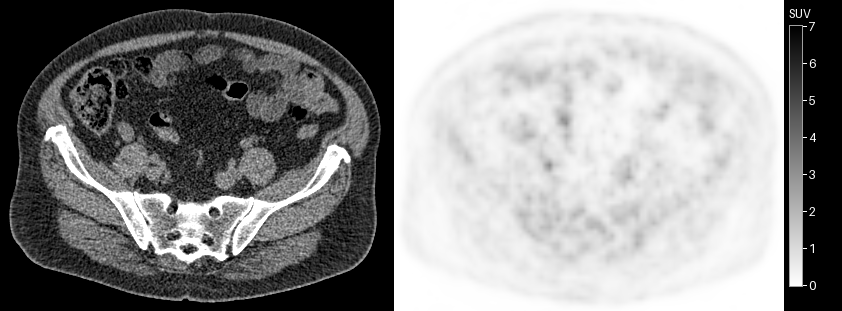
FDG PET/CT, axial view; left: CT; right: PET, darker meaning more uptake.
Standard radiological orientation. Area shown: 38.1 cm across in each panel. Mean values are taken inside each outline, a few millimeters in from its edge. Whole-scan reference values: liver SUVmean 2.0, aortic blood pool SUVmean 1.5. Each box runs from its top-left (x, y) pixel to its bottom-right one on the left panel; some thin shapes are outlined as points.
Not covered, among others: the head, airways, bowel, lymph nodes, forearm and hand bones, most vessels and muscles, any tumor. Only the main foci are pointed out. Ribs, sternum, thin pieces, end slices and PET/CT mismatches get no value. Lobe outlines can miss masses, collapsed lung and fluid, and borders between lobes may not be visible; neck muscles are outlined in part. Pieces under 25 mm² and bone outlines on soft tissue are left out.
The slice passes through the pelvis.
The left iliac artery is at (240, 138) to (251, 148). Right iliac artery: (151, 154) to (159, 162). Left iliac vein, (220, 169) to (242, 187), SUVmean about 1.8, similar to the liver. The right iliac vein is at (146, 166) to (161, 179). Left deep back muscles at (198, 260) to (211, 271). Right deep back muscles, (158, 254) to (184, 270), SUVmean about 0.9. Left gluteus maximus (231, 232) to (319, 276): SUVmean about 0.5. The right gluteus maximus is at (55, 211) to (142, 270), SUVmean about 0.6. Left gluteus medius outline (342, 171) (345, 174) (344, 194) (339, 204) (321, 221) (268, 241) (258, 237) (269, 218) (318, 195): SUVmean about 0.6. Right gluteus medius outline (45, 161) (56, 165) (75, 185) (110, 205) (119, 214) (122, 225) (100, 221) (58, 200) (43, 179) (41, 166): SUVmean about 0.6. The right gluteus minimus is at (57, 155) to (79, 182). The left iliopsoas is at (240, 148) to (322, 197), SUVmean about 0.7. The right iliopsoas is at (75, 143) to (148, 190), SUVmean about 0.8. Left ilium, outline (334, 143) (347, 152) (348, 162) (340, 160) (318, 190) (268, 214) (242, 250) (232, 253) (235, 229) (251, 211) (252, 200) (279, 201) (304, 188) (319, 170) (328, 146), SUVmean about 1.2. Right ilium outline (57, 125) (65, 125) (82, 164) (95, 180) (114, 191) (134, 194) (134, 204) (148, 229) (145, 248) (137, 244) (109, 197) (72, 173) (54, 141) (50, 137) (46, 139) (48, 129): SUVmean about 1.2. Sacrum, (135, 194) to (251, 264), SUVmean about 1.3.